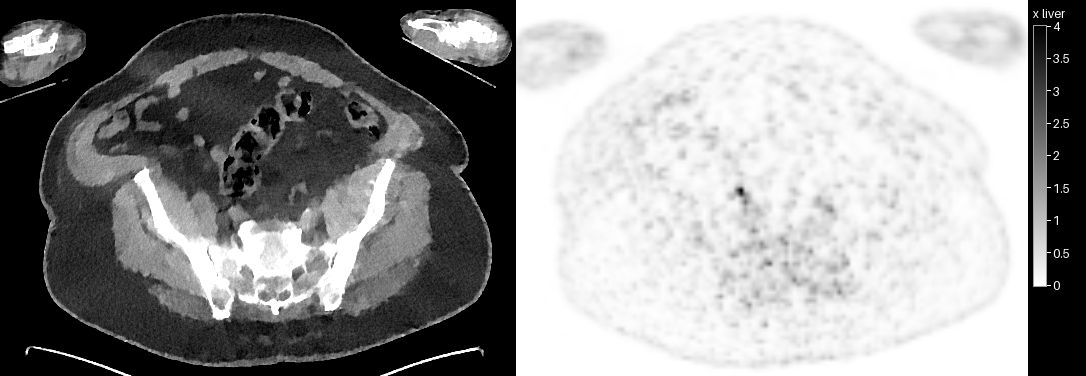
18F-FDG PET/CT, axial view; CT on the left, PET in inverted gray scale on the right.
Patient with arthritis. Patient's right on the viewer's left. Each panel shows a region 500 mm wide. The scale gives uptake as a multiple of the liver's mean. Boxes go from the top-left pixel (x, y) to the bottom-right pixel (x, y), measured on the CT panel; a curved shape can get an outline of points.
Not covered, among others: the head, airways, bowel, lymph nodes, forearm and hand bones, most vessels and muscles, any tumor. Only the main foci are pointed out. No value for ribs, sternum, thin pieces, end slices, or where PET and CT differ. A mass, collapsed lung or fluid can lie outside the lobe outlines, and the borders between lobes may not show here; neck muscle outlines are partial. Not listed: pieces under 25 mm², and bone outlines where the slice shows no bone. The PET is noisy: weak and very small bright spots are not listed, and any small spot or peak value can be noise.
Pelvic level.
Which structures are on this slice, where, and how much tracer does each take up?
| Structure | Location | Uptake |
|---|---|---|
| left iliac artery | (306, 184) to (318, 190) | - |
| right iliac artery | (218, 211) to (224, 217) | - |
| left iliac vein | (300, 207) to (319, 228) | - |
| right iliac vein | (231, 207) to (240, 220) | - |
| left deep back muscles | (284, 304) to (310, 317) | - |
| right deep back muscles | (240, 303) to (268, 319) | mean uptake 0.3 times the liver's |
| left gluteus maximus | (346, 266) to (413, 308) | mean uptake 0.2 times the liver's |
| right gluteus maximus | (149, 286) to (207, 319) | mean uptake 0.2 times the liver's |
| left gluteus medius | (355, 176) to (425, 277) | mean uptake 0.2 times the liver's |
| right gluteus medius | (112, 195) to (199, 291) | mean uptake 0.2 times the liver's |
| left gluteus minimus | (375, 170) to (408, 229) | mean uptake 0.2 times the liver's |
| right gluteus minimus | outline (134, 190) (143, 196) (154, 225) (166, 240) (158, 239) (144, 228) (132, 195) | mean uptake 0.3 times the liver's |
| left iliopsoas | (321, 160) to (384, 235) | mean uptake 0.2 times the liver's |
| right iliopsoas | (157, 178) to (216, 240) | mean uptake 0.3 times the liver's |
| left ilium | outline (387, 160) (393, 162) (393, 167) (384, 191) (383, 213) (358, 243) (338, 307) (327, 311) (319, 294) (332, 274) (338, 253) (336, 242) (354, 231) (367, 213) (371, 195) | mean uptake 0.4 times the liver's |
| right ilium | outline (144, 168) (148, 169) (149, 179) (172, 225) (189, 242) (208, 246) (206, 253) (215, 276) (232, 297) (228, 317) (213, 317) (212, 306) (186, 252) (156, 228) (146, 194) (135, 181) (136, 172) | mean uptake 0.5 times the liver's |
| sacrum | (209, 229) to (335, 314) | mean uptake 0.7 times the liver's |